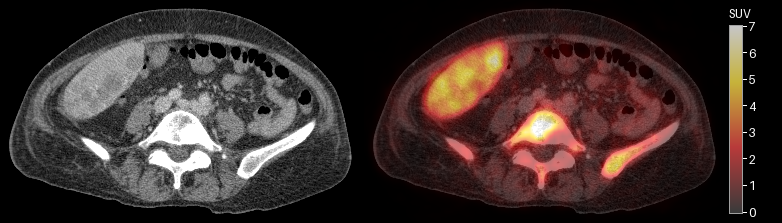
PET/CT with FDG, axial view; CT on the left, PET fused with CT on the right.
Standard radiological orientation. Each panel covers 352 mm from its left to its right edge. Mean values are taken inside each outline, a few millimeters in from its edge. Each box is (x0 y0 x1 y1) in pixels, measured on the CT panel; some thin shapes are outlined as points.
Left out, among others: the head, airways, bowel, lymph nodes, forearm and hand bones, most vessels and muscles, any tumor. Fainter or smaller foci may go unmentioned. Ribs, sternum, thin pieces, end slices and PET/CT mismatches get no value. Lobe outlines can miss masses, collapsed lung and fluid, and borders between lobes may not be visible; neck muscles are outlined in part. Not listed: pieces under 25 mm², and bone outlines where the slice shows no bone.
Level of the iliac crests.
On this slice:
- Gallbladder: (151 48 167 65)
- Liver: (64 42 144 116); SUVmean 3.5
- Left common iliac artery: (199 94 210 105)
- Right iliac artery: (168 89 181 99)
- Left iliac vein: (178 99 209 116)
- Right common iliac vein: (153 97 170 113)
- Left deep back muscles: (185 169 237 201); SUVmean 0.7
- Right deep back muscles: (110 159 170 199); SUVmean 0.8
- Left psoas: (216 111 243 141); SUVmean 0.9
- Right psoas: (125 103 152 133); SUVmean 0.8
- Left ilium: outline 311,122 314,122 313,130 300,143 269,158 250,178 237,175 246,154 276,144; SUVmean 3.9
- Right ilium: (80 137 108 159)
- Vertebra: (139 111 221 150) and outline 160,153 164,153 174,164 185,164 194,154 207,166 180,173 179,186 174,187 174,174 151,161 152,157; SUVmean 2.0 outside the focus
There is a focus of increased uptake in the spine (peak above SUV 7, the top of the scale), at (158 114 192 138).
There is also increased uptake at (122 51 136 70), (94 70 108 83) and (74 80 82 92) (brightest of these: peak SUV 6.6 in this picture).